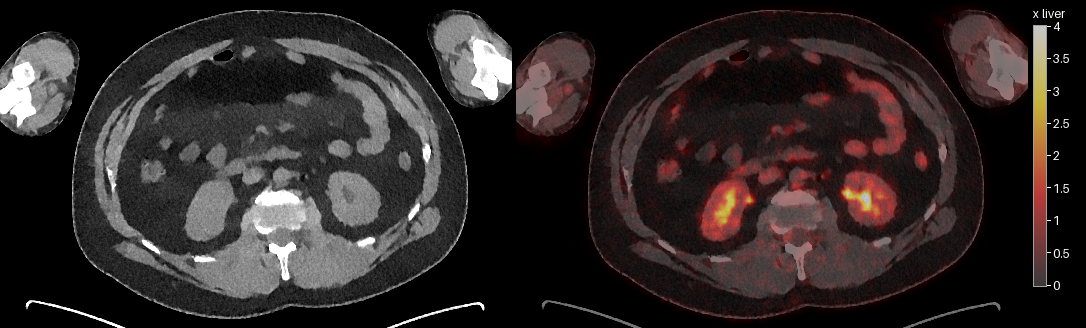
[18F]FDG PET/CT, axial slice; CT on the left, PET fused with CT on the right.
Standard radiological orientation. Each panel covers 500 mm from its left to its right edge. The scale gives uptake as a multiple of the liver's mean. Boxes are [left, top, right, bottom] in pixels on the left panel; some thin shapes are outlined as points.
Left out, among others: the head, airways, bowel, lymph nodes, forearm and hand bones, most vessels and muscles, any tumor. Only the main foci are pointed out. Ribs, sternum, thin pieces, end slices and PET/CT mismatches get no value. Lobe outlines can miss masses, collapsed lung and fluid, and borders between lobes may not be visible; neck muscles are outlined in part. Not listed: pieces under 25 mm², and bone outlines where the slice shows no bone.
Abdomen.
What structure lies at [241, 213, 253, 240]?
Right psoas.
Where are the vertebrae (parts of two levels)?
At [255, 192, 301, 208] and [269, 243, 295, 280].
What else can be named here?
Right humerus: [12, 103, 34, 119]
Left deep back muscles: [291, 244, 364, 286]; mean uptake 0.2 times the liver's
Right kidney: [186, 180, 232, 239]; mean uptake 1.6 times the liver's
Left kidney: [328, 171, 380, 223]; mean uptake 1.3 times the liver's
Right deep back muscles: [201, 252, 277, 294]; mean uptake 0.2 times the liver's
Right ribs: [143, 239, 159, 252] and [192, 256, 214, 262]
Left psoas: [308, 202, 319, 231]
Left ribs: [423, 146, 430, 161] and [409, 204, 419, 220] and [358, 238, 374, 245]
Inferior vena cava: [242, 168, 263, 183]; mean uptake 0.9 times the liver's
Aorta: [273, 168, 291, 183]; mean uptake 0.7 times the liver's
Left humerus: [471, 39, 499, 97]; mean uptake 0.2 times the liver's
On PET there is increased uptake at [327, 188, 355, 210], in or next to the left kidney (peak above 4 times the liver's mean, the top of the scale). Increased uptake in or close to the right kidney lies at [199, 188, 219, 224] and [230, 196, 235, 202]; highest among them: peak uptake 3.4 times the liver's mean.